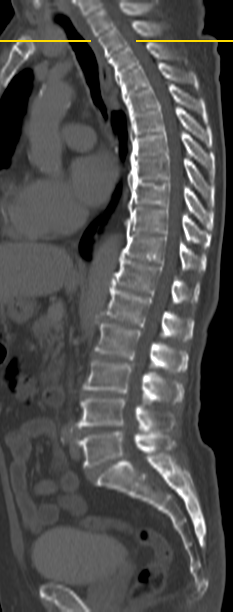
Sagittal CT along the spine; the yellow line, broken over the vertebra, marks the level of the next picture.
The line crosses the T2 vertebral body.
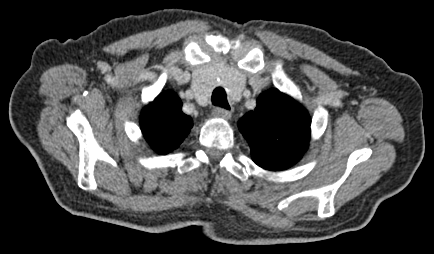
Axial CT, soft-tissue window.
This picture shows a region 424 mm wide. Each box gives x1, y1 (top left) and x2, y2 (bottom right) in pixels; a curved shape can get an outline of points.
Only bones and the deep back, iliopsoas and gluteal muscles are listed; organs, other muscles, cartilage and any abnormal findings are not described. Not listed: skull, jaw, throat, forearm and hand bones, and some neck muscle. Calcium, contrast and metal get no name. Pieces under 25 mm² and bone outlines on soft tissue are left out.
| Structure | Location |
|---|---|
| T2 vertebra | x1=200 y1=120 x2=233 y2=148 |
| part of T3 | x1=220 y1=154 x2=247 y2=180 and x1=178 y1=158 x2=197 y2=173 and x1=197 y1=150 x2=207 y2=160 |
| left 1st rib | x1=272 y1=66 x2=301 y2=99 |
| left 2nd rib | x1=311 y1=107 x2=327 y2=139 |
| left 3rd rib | outline 241,157 275,174 309,163 313,163 313,166 297,179 272,180 265,175 250,174 |
| right 1st rib | x1=141 y1=74 x2=165 y2=102 |
| right 2nd rib | x1=126 y1=123 x2=140 y2=140 |
| right 3rd rib | x1=140 y1=155 x2=180 y2=168 |
| sternum | x1=205 y1=36 x2=229 y2=51 |
| left clavicle | x1=238 y1=48 x2=265 y2=72 |
| right clavicle | x1=182 y1=40 x2=209 y2=64 |
| left scapula | outline 364,147 371,152 350,170 337,189 331,215 319,215 319,199 314,195 299,195 279,206 295,194 336,181 343,174 349,155 |
| right scapula | x1=67 y1=110 x2=113 y2=188 |
| left deep back muscles | x1=215 y1=174 x2=247 y2=200 |
| right deep back muscles | x1=174 y1=167 x2=207 y2=196 |